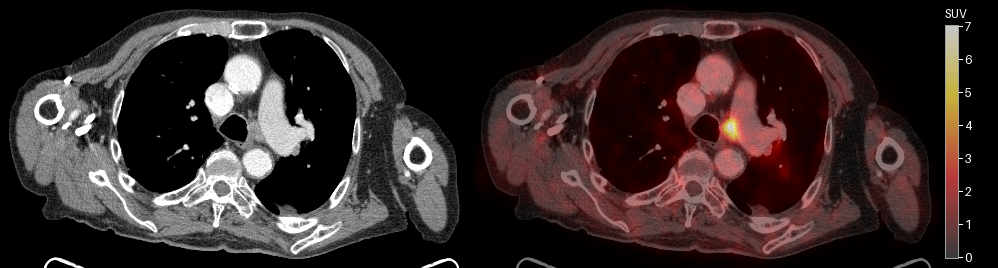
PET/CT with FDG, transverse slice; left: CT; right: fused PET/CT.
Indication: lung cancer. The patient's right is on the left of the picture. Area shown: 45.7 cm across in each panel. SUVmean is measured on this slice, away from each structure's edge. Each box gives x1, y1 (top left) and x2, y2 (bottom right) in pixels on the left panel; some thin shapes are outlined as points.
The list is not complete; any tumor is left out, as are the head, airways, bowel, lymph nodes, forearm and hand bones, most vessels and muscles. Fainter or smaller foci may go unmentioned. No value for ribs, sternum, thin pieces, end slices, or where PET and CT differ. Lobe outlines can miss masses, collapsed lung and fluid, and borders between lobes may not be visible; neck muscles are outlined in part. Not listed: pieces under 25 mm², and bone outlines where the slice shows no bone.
The slice passes through the chest.
Structures:
- Left lower lobe: x1=255 y1=181 x2=299 y2=213
- Right lower lobe: x1=118 y1=91 x2=222 y2=191; SUVmean 0.5
- Left upper lobe: x1=261 y1=29 x2=354 y2=213; SUVmean 0.6
- Right upper lobe: x1=126 y1=34 x2=227 y2=136; SUVmean 0.5
- Aorta: x1=225 y1=55 x2=260 y2=93 and x1=243 y1=149 x2=271 y2=177; SUVmean 1.4
- Pulmonary artery: x1=258 y1=78 x2=293 y2=154; SUVmean 1.4
- Left deep back muscles: x1=223 y1=209 x2=254 y2=230; SUVmean 0.7
- Right deep back muscles: x1=181 y1=203 x2=211 y2=224; SUVmean 0.9
- Left humerus: x1=404 y1=136 x2=431 y2=170; SUVmean 0.3
- Right humerus: x1=34 y1=94 x2=63 y2=124; SUVmean 0.5
- Left scapula: outline 320,222 327,226 335,223 339,225 327,237 293,252 291,247 309,236; SUVmean 0.9
- Right scapula: outline 98,169 104,171 129,211 141,221 150,221 155,230 134,219 108,186 99,185 90,178 90,171
- Sternum: x1=229 y1=21 x2=266 y2=38
- Vertebrae (parts of two levels): x1=211 y1=151 x2=234 y2=159 and outline 237,169 240,171 236,190 250,203 248,216 241,214 233,203 217,202 210,197 190,207 183,203 195,189 205,185 209,175 233,175 and x1=214 y1=204 x2=224 y2=227; SUVmean 1.0
- Right ribs: x1=113 y1=93 x2=123 y2=122 and x1=112 y1=140 x2=120 y2=161 and outline 200,170 204,172 204,181 182,200 175,203 156,201 161,195 189,184 198,176 and x1=120 y1=174 x2=134 y2=191
- Left ribs: x1=325 y1=38 x2=348 y2=70 and x1=352 y1=120 x2=359 y2=152 and x1=239 y1=177 x2=258 y2=208 and x1=330 y1=179 x2=347 y2=207 and x1=278 y1=216 x2=315 y2=232
There is a focus of increased uptake in the chest, left of the midline, next to the pulmonary artery (peak above SUV 7, the top of the scale), at x1=249 y1=118 x2=265 y2=141.